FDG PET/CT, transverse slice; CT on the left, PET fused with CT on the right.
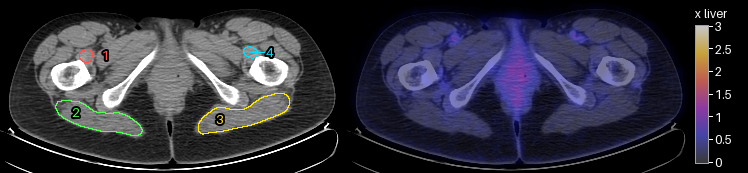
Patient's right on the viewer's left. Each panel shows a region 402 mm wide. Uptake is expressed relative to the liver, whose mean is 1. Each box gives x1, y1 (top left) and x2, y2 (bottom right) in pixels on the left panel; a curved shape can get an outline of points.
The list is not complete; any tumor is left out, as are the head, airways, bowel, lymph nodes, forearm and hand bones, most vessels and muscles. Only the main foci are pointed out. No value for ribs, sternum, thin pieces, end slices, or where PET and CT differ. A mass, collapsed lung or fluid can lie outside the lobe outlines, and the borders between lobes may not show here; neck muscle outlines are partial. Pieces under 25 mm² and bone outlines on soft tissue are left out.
Pelvis.
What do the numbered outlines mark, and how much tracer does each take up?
1: right iliopsoas
2: right gluteus maximus, mean uptake 0.3 times the liver's
3: left gluteus maximus, mean uptake 0.2 times the liver's
4: left iliopsoas
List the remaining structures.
Left inferior pubic (ischiopubic) ramus and ischium: outline 186,53 201,61 221,82 235,88 238,91 237,102 227,102 208,77 186,58; mean uptake 0.4 times the liver's
Right inferior pubic (ischiopubic) ramus and ischium: outline 155,50 155,56 133,78 120,101 111,108 107,107 102,98 103,93 124,81; mean uptake 0.4 times the liver's
Left femur: x1=250 y1=56 x2=289 y2=86; mean uptake 0.3 times the liver's
Right femur: x1=50 y1=60 x2=89 y2=91; mean uptake 0.3 times the liver's